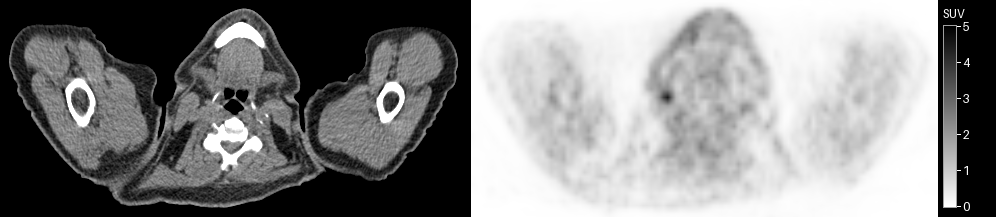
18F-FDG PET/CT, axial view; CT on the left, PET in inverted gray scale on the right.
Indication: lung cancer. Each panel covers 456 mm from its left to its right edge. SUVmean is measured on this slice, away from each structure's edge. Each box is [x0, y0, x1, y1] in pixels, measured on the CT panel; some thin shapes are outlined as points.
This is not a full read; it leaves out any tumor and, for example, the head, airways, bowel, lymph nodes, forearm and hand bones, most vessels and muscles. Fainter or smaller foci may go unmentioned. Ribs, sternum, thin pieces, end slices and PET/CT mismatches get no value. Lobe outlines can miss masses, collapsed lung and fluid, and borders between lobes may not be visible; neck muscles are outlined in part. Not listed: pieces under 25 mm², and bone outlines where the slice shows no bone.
Level of the middle cervical spine.
| Structure | Location | Uptake |
|---|---|---|
| left deep back muscles (part) | [239, 158, 251, 172] | - |
| right deep back muscles (part) | [204, 164, 211, 171] | - |
| left humerus | [377, 81, 404, 123] | SUVmean 1.0 |
| right humerus | [66, 78, 94, 127] | SUVmean 1.4 |
| cervical vertebrae (parts of two levels) | [226, 118, 243, 128] and outline 213,124 223,126 227,135 238,136 246,130 243,140 221,138 218,142 230,155 238,152 253,136 258,138 261,146 242,151 235,163 222,169 222,153 204,146 209,133 217,135 219,132 | - |
There is a focus of increased uptake at the level of the middle of the neck, right of the midline, in front of the spine (peak SUV 4.5 in this picture), at [189, 90, 201, 103]. There is a focus of increased uptake at the level of the middle of the neck, over 4 cm in front of the spine, near the midline (peak SUV 2.7 in this picture), at [219, 27, 224, 40].